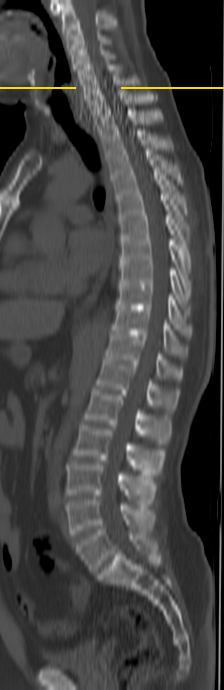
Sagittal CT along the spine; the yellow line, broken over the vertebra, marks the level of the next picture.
The line runs through the body of C6.
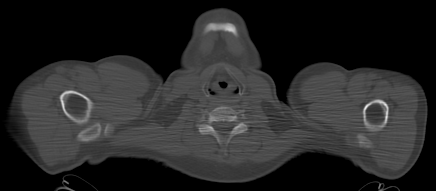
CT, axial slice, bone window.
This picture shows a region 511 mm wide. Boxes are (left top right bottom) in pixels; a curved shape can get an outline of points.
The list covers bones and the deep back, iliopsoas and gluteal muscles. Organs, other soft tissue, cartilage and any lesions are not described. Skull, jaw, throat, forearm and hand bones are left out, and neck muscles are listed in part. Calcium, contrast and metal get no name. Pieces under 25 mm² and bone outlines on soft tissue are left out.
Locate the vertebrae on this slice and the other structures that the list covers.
| Structure | Location |
|---|---|
| C6 vertebra | (201 106 245 122) and (201 130 244 144) |
| part of C7 | (198 124 213 131) and (233 123 246 130) |
| right clavicle | (105 126 110 132) |
| left humerus | (363 98 388 131) |
| right humerus | (60 90 93 123) |
| left scapula | (359 136 368 146) |
| right scapula | (78 123 100 140) |
| left deep back muscles (part) | (230 137 253 160) |
| right deep back muscles (part) | (186 135 214 156) |